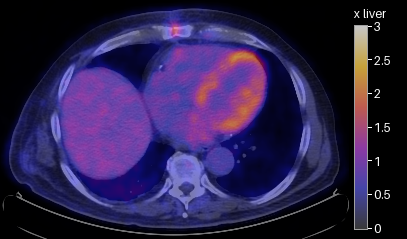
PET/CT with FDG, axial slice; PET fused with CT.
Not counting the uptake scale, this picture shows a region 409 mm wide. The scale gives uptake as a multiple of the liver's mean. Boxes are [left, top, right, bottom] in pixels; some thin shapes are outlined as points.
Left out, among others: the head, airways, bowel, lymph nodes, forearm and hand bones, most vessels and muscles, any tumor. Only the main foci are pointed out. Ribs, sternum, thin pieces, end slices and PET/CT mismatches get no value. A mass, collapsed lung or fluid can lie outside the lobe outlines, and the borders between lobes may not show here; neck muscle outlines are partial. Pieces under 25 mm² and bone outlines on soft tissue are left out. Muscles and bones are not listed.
Lower chest and upper abdomen.
Structures:
- Liver: [61, 69, 151, 178]; here 1.0 times the whole liver's mean
- Left lower lobe: [217, 110, 301, 196]; mean uptake 0.3 times the liver's
- Right lower lobe: [82, 143, 172, 200]; mean uptake 0.6 times the liver's
- Right middle lobe: [93, 44, 155, 86]; mean uptake 0.3 times the liver's
- Left upper lobe: [257, 50, 298, 118]; mean uptake 0.2 times the liver's
- Myocardium: outline 234,53 248,54 259,62 265,75 264,96 258,110 248,121 236,128 221,130 219,126 243,113 252,103 257,90 257,75 253,66 243,59 234,60 225,65 197,95 194,104 190,99 190,92 213,64; mean uptake 1.5 times the liver's
- Left atrium: [173, 109, 216, 143]; mean uptake 1.2 times the liver's
- Right atrium: [143, 71, 188, 129]; mean uptake 0.8 times the liver's
- Left ventricle: [195, 60, 256, 126]; mean uptake 1.1 times the liver's
- Right ventricle: [164, 45, 234, 94]; mean uptake 0.9 times the liver's
- Aorta: [206, 147, 233, 175]; mean uptake 0.7 times the liver's